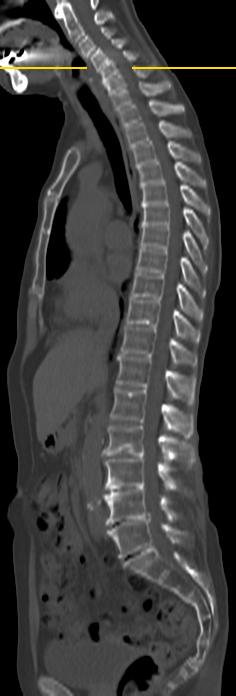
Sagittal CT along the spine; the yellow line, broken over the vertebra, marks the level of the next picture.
The line runs through the body of C5.
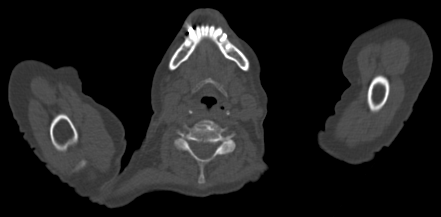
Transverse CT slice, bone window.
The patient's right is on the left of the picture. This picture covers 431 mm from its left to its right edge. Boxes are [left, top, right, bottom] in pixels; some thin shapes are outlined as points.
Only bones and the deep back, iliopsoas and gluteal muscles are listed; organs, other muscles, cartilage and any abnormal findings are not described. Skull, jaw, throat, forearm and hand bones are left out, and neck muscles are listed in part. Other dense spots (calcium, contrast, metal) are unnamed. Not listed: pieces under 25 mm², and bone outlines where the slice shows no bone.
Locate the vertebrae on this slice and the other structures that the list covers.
Labeled structures:
- Part of C4: [198, 120, 213, 125]
- C5: [175, 124, 235, 153]
- Part of C6: outline 181,141 186,141 187,146 189,147 189,149 190,151 192,152 192,153 194,154 195,156 198,158 199,160 209,160 210,158 213,156 213,154 214,152 216,151 216,149 217,149 218,147 221,145 221,144 226,143 226,145 224,146 224,149 223,150 224,153 223,154 216,154 215,156 213,157 211,157 210,159 208,160 206,163 204,164 203,166 203,169 201,170 201,174 203,175 203,180 204,182 202,182 201,183 199,183 198,182 198,178 199,177 199,175 201,174 201,170 199,169 199,164 198,163 198,161 196,160 194,157 191,156 191,155 189,153 188,153 186,149 182,149 182,144 181,143
- Left humerus: [367, 75, 389, 114]
- Right humerus: [50, 114, 77, 153]
- Right scapula: [74, 160, 85, 171]
- Left paraspinal muscles (part): [210, 161, 231, 178]
- Right paraspinal muscles (part): [173, 161, 192, 177]